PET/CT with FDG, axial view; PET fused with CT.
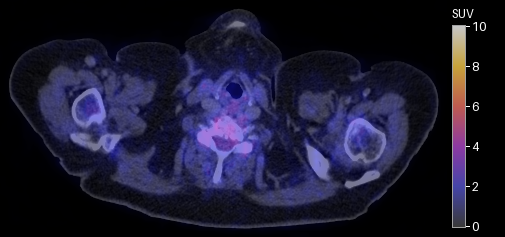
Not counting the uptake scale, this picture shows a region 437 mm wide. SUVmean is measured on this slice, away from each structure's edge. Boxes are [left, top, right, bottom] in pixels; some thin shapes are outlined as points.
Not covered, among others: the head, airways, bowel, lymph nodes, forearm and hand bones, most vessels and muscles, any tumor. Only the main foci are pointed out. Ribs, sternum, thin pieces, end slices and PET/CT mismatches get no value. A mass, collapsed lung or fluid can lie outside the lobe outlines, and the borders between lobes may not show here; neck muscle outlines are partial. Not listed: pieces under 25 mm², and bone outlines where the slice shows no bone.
Level of the lower cervical spine.
| Structure | Location | Uptake |
|---|---|---|
| left deep back muscles (part) | [226, 156, 250, 184] | SUVmean about 1.5 |
| right deep back muscles (part) | [186, 148, 210, 176] | SUVmean about 1.3 |
| left clavicle | [305, 144, 330, 177] | SUVmean about 1.6 |
| right clavicle | [100, 134, 122, 151] | - |
| left humerus | [343, 118, 385, 164] | SUVmean about 1.4 |
| right humerus | [71, 88, 105, 129] | SUVmean about 1.9 |
| left scapula | [347, 170, 377, 187] | - |
| right scapula | [71, 127, 102, 150] | - |
| cervical vertebrae (parts of two levels) | [198, 119, 252, 149] and [206, 135, 214, 149] and [235, 142, 251, 149] and [236, 148, 251, 152] and [213, 150, 228, 183] | SUVmean about 3.1 |